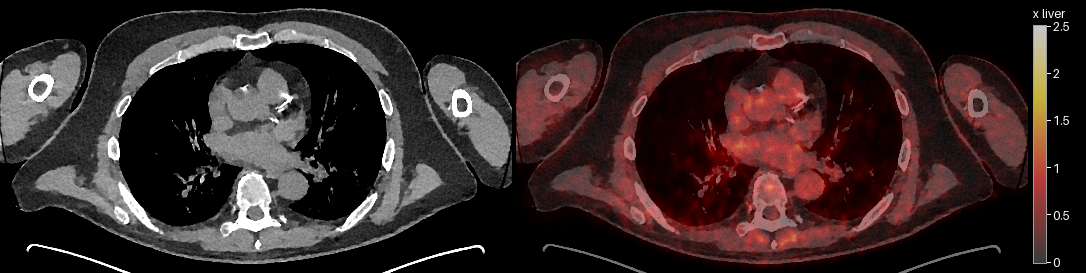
18F-FDG PET/CT, axial slice; left: CT; right: fused PET/CT.
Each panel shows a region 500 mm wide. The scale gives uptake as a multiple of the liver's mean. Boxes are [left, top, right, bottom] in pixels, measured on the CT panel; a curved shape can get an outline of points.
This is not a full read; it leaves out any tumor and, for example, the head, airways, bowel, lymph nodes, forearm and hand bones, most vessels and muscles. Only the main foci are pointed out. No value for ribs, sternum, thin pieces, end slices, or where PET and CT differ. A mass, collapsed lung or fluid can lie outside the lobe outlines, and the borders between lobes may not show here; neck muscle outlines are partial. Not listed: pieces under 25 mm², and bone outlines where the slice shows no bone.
Thoracic level.
On this slice:
- Left lower lobe: [290, 118, 386, 221]; mean uptake 0.2 times the liver's
- Right lower lobe: [120, 134, 240, 226]; mean uptake 0.2 times the liver's
- Right middle lobe: [120, 71, 211, 155]; mean uptake 0.2 times the liver's
- Left upper lobe: [253, 44, 384, 156]; mean uptake 0.2 times the liver's
- Right upper lobe: [158, 50, 243, 83]; mean uptake 0.1 times the liver's
- Left atrium: [228, 128, 287, 162]; mean uptake 0.7 times the liver's
- Right atrium: [208, 82, 228, 121]; mean uptake 0.5 times the liver's
- Aorta: [227, 88, 263, 121] and [278, 171, 307, 199]; mean uptake 0.8 times the liver's
- Junction of the right ventricular outflow tract and the main pulmonary artery: [255, 68, 287, 101]; mean uptake 0.6 times the liver's
- Left deep back muscles: [261, 229, 311, 247]; mean uptake 0.8 times the liver's
- Right deep back muscles: [204, 229, 253, 248]; mean uptake 0.7 times the liver's
- Left humerus: [451, 88, 472, 117]; mean uptake 0.2 times the liver's
- Right humerus: [27, 73, 52, 101]; mean uptake 0.3 times the liver's
- Right scapula: [116, 208, 128, 221]
- Sternum: [235, 32, 271, 49]
- Vertebrae (parts of two levels): [221, 174, 278, 235] and [255, 242, 260, 249]; mean uptake 0.6 times the liver's
- Right ribs: [151, 57, 174, 73] and [117, 95, 130, 116] and [107, 137, 119, 159] and outline 118,183 122,183 123,187 130,192 145,216 158,230 147,227 135,215 121,195
- Left ribs: [336, 48, 354, 61] and [378, 89, 391, 113] and [383, 139, 393, 170] and outline 375,192 376,199 364,215 345,230 337,230 345,224 352,212